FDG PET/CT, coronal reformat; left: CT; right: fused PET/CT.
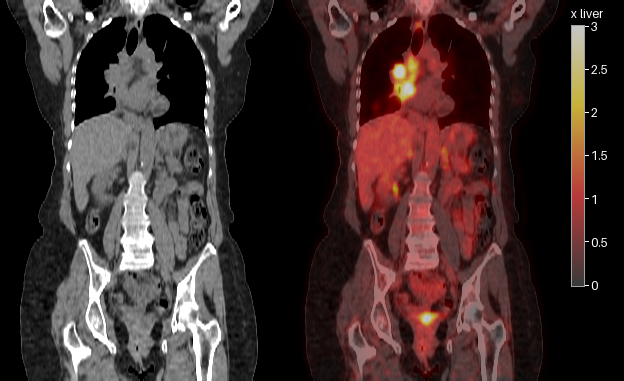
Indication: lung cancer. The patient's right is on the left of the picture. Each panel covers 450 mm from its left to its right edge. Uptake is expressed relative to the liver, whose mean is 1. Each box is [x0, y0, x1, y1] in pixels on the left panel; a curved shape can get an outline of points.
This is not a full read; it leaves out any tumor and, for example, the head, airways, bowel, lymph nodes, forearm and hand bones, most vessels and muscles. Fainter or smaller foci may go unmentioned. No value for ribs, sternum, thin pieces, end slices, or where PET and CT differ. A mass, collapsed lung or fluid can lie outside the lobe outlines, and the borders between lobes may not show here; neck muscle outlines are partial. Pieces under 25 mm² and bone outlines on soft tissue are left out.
The plane lies in the middle of the trunk.
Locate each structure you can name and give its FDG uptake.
| Structure | Location | Uptake |
|---|---|---|
| left adrenal gland | [155, 153, 162, 161] | - |
| right adrenal gland | [119, 150, 126, 161] | - |
| right kidney | [91, 166, 120, 196] | - |
| liver | [71, 116, 132, 211] | mean uptake on this slice 1.1 times the whole liver's mean |
| left lower lobe | [154, 91, 204, 127] | mean uptake 0.3 times the liver's |
| right lower lobe | [75, 103, 113, 124] | - |
| right middle lobe | [76, 84, 114, 108] | mean uptake 0.4 times the liver's |
| left upper lobe | [143, 16, 205, 96] | mean uptake 0.2 times the liver's |
| right upper lobe | [76, 19, 126, 93] | mean uptake 0.2 times the liver's |
| pancreas | [167, 156, 182, 171] | mean uptake 0.9 times the liver's |
| stomach | [157, 125, 187, 149] | mean uptake 0.8 times the liver's |
| myocardium | [155, 100, 168, 115] | - |
| left atrium | [124, 84, 153, 108] | mean uptake 0.7 times the liver's |
| aorta | [140, 116, 154, 171] and [136, 47, 153, 58] | mean uptake 0.8 times the liver's |
| left iliac vein | outline 156,256 158,256 161,264 164,265 164,268 167,269 168,274 170,275 170,283 165,283 | - |
| inferior vena cava | [127, 116, 136, 127] | - |
| pulmonary artery | [113, 69, 132, 83] and [144, 62, 158, 71] | - |
| right gluteus maximus | [55, 284, 66, 330] | - |
| left gluteus medius | [201, 256, 222, 314] | mean uptake 0.2 times the liver's |
| right gluteus medius | [62, 247, 85, 318] | mean uptake 0.3 times the liver's |
| left gluteus minimus | [194, 272, 208, 318] | - |
| right gluteus minimus | [85, 284, 88, 296] and [80, 309, 83, 314] | - |
| left psoas | [149, 203, 173, 271] | mean uptake 0.3 times the liver's |
| left iliopsoas | [173, 256, 195, 283] | - |
| right psoas | [103, 197, 120, 255] | mean uptake 0.4 times the liver's |
| right iliacus | [91, 250, 102, 264] | - |
| left ilium and acetabulum | outline 207,244 210,244 215,252 201,262 194,275 194,302 197,308 195,311 184,311 181,315 180,321 183,325 183,330 172,330 171,322 174,306 176,305 178,284 190,274 198,259 201,258 | mean uptake 0.4 times the liver's |
| left inferior pubic (ischiopubic) ramus | [161, 340, 166, 352] | - |
| right ilium, acetabulum and ischium | outline 79,240 85,240 92,261 95,265 98,265 99,269 104,269 105,272 106,280 100,290 99,305 104,319 107,339 110,340 111,344 114,344 115,352 110,352 106,344 102,343 102,340 98,339 97,336 94,336 86,321 86,309 89,305 90,275 86,256 82,247 79,246 | mean uptake 0.5 times the liver's |
| sacrum | [120, 256, 153, 271] | mean uptake 0.6 times the liver's |
| left clavicle | [184, 12, 190, 21] | - |
| right clavicle | [86, 12, 92, 21] | - |
| left femur | [179, 306, 220, 380] | mean uptake 0.2 times the liver's |
| right femur | [64, 322, 90, 371] | mean uptake 0.3 times the liver's |
| left humerus | [220, 0, 239, 30] | mean uptake 0.2 times the liver's |
| right humerus | [43, 0, 66, 36] | mean uptake 0.2 times the liver's |
| right scapula | [69, 16, 71, 21] | - |
| vertebrae (parts of 7 levels) | [120, 0, 148, 8] and [135, 9, 144, 15] and [135, 172, 140, 177] and [125, 178, 146, 199] and [123, 200, 147, 218] and [122, 222, 149, 239] and [121, 240, 152, 255] | mean uptake 0.7 times the liver's |
| right ribs | [102, 19, 110, 27] and [87, 34, 91, 43] and [77, 53, 79, 58] and [72, 66, 75, 74] and [71, 78, 74, 83] and [71, 91, 74, 99] and [72, 103, 74, 111] and [72, 122, 74, 130] and [68, 141, 70, 149] and [67, 162, 69, 171] | - |
| left ribs | [171, 19, 179, 27] and [192, 34, 195, 43] and [201, 53, 204, 58] and [205, 66, 208, 74] and [206, 81, 209, 86] and [205, 97, 208, 105] and [204, 109, 206, 118] and [205, 128, 208, 136] and [209, 147, 211, 152] | - |
Increased uptake in or close to the right kidney lies at [109, 187, 111, 189]; peak uptake 2.2 times the liver's mean.
Focal uptake in the chest, right of the midline, next to the right upper lobe and the pulmonary artery, at [107, 56, 134, 77]: peak above 3 times the liver's mean, the top of the scale. There is a focus of increased uptake in the chest, right of the midline, next to the pulmonary artery and the left atrium (peak above 3 times the liver's mean, the top of the scale), at [108, 75, 129, 102].
Further areas of uptake in the abdomen or pelvis: [136, 312, 148, 324]; peak above 3 times the liver's mean, the top of the scale.